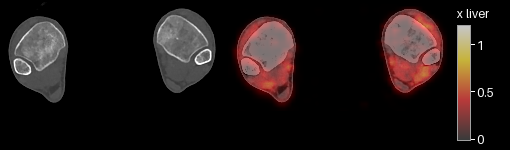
18F-FDG PET/CT, transverse slice (bone window); left: CT; right: fused PET/CT.
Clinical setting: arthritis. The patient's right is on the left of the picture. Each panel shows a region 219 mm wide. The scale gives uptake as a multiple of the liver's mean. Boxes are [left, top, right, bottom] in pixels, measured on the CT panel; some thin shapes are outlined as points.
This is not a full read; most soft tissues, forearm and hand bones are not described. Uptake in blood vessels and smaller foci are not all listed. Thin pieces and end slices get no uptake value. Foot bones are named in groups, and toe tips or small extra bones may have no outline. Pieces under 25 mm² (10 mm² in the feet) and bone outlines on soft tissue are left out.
The slice passes through the ankles or feet.
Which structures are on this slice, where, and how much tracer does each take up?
Structures:
Left fibula: [194, 47, 212, 63]; mean uptake 0.1 times the liver's
Right fibula: [13, 57, 32, 74]; mean uptake 0.2 times the liver's
Left tibia: [156, 15, 209, 62]; mean uptake 0.1 times the liver's
Right tibia: [14, 21, 66, 69]; mean uptake 0.1 times the liver's